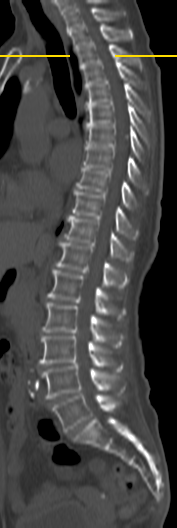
The yellow line on this side view shows where the following axial slice lies.
The line crosses the T3 vertebral body.
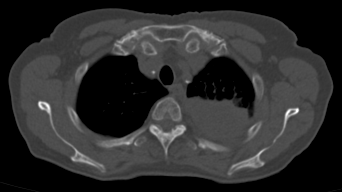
CT, axial slice, bone window.
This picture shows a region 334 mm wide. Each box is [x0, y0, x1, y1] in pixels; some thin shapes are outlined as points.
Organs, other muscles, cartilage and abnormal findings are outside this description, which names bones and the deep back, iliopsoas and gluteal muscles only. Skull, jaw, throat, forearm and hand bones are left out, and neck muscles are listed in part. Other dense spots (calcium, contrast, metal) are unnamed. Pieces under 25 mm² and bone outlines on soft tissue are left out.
[{"structure": "T3 vertebra", "location": "[152, 97, 180, 120] and outline 157,127 163,132 171,132 172,129 177,127 183,129 168,144 166,153 161,141 150,131 150,129 156,129"}, {"structure": "part of T4", "location": "[135, 137, 145, 145]"}, {"structure": "left 1st rib", "location": "[207, 33, 228, 56]"}, {"structure": "left 2nd rib", "location": "[252, 75, 263, 97]"}, {"structure": "left 3rd rib", "location": "[246, 121, 260, 140]"}, {"structure": "left 4th rib", "location": "[198, 139, 225, 150]"}, {"structure": "right 1st rib", "location": "[112, 32, 132, 54]"}, {"structure": "right 2nd rib", "location": "[75, 63, 88, 83]"}, {"structure": "right 3rd rib", "location": "[67, 107, 82, 131]"}, {"structure": "right 4th rib", "location": "[98, 125, 148, 146]"}, {"structure": "sternum", "location": "[143, 25, 196, 42]"}, {"structure": "left clavicle", "location": "[185, 37, 201, 52]"}, {"structure": "right clavicle", "location": "[140, 40, 156, 54]"}, {"structure": "left scapula", "location": "outline 291,107 299,110 287,120 283,132 275,142 262,152 260,158 263,164 243,167 229,173 233,164 272,144 281,131 286,110"}, {"structure": "right scapula", "location": "outline 39,101 50,105 52,122 57,133 80,152 101,163 103,170 71,158 73,149 56,134 47,113 38,107"}, {"structure": "left deep back muscles", "location": "[170, 140, 197, 160]"}, {"structure": "right deep back muscles", "location": "[135, 138, 162, 159]"}]